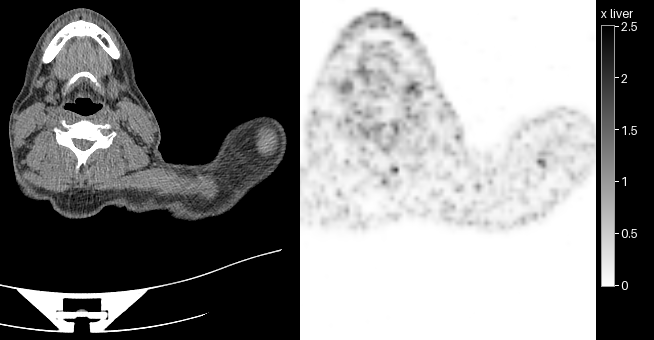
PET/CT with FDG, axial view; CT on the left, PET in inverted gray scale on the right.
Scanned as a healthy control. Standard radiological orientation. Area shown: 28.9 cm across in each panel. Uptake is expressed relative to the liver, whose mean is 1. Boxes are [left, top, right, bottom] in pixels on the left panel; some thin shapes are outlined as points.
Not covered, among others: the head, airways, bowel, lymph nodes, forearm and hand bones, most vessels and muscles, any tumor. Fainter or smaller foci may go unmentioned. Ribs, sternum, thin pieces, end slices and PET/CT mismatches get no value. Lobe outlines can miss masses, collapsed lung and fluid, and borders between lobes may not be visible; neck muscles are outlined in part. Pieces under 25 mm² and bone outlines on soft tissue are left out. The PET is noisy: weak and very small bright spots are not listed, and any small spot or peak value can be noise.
Level of the middle cervical spine.
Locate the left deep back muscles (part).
At [95, 165, 103, 173].
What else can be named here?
Cervical vertebra: [55, 122, 116, 167]; mean uptake 0.7 times the liver's